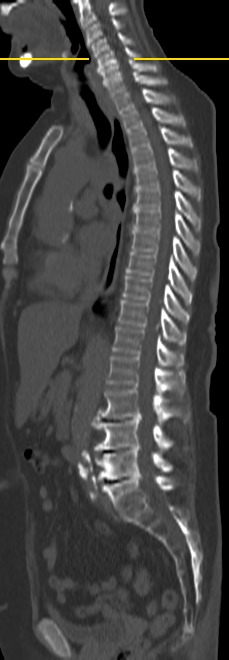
The yellow line on this side view shows where the following axial slice lies.
The slice is at C5.
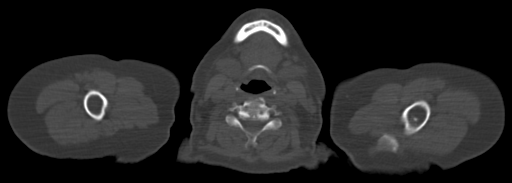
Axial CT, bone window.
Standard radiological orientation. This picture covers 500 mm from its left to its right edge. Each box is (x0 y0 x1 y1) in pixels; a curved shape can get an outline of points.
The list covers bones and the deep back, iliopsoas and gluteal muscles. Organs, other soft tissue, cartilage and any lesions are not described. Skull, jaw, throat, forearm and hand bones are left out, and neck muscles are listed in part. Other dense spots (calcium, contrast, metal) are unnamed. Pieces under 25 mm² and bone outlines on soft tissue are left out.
C5 vertebra: (229 98 280 119) and (244 133 257 148). The part of C6 is at (263 118 280 129) and (226 115 242 128). Left humerus at (400 100 430 136). The right humerus is at (83 89 107 121). The left scapula is at (381 135 398 151). Left deep back muscles (part) at (258 135 279 152). Right deep back muscles (part): (221 135 240 149).